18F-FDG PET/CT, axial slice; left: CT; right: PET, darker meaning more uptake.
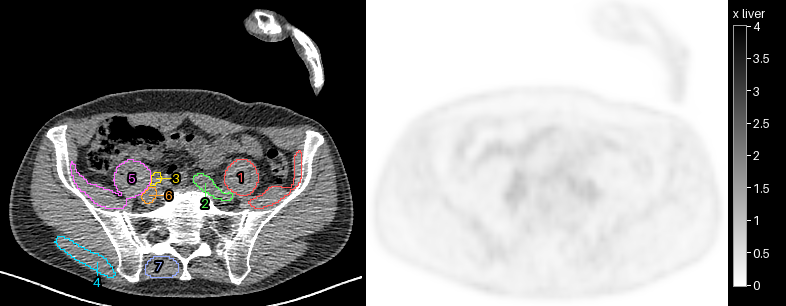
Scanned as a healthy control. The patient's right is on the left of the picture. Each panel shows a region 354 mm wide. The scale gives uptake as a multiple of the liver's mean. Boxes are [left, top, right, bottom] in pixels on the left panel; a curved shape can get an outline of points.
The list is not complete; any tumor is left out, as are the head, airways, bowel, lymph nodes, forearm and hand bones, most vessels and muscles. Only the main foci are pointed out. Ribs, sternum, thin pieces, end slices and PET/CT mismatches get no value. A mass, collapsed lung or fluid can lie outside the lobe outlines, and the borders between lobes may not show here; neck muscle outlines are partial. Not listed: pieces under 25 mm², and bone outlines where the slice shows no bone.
The slice passes through the pelvis.
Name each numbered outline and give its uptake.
1: left psoas and iliacus, about 0.2 x liver
2: left iliac vein, about 0.7 x liver
3: right iliac artery
4: right gluteus maximus, about 0.2 x liver
5: right iliopsoas muscle, about 0.2 x liver
6: right iliac vein
7: right paraspinal muscles, about 0.2 x liver
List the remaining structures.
Left iliac artery: [221, 186, 230, 192]
Left paraspinal muscles: [191, 258, 223, 280]; about 0.2 x liver
Left gluteus maximus: [253, 243, 304, 279]; about 0.2 x liver
Left gluteus medius: outline 322,159 330,164 333,173 333,206 329,219 312,231 296,235 264,254 256,254 257,240 262,232 313,188; about 0.2 x liver
Right gluteus medius: outline 37,166 46,167 59,189 107,236 113,247 112,255 88,248 37,214 31,200 31,178; about 0.2 x liver
Right gluteus minimus: [48, 147, 53, 169]
Left iliac bone: outline 308,130 323,138 313,155 309,182 256,233 247,261 249,271 240,283 231,282 224,254 228,244 244,228 248,213 273,209 299,185; about 0.4 x liver
Right iliac bone: outline 59,126 66,126 67,162 76,188 99,209 124,213 124,225 141,249 138,280 130,282 117,271 119,256 104,227 82,199 60,180 53,143 47,137 48,130; about 0.4 x liver
Sacrum: [124, 192, 246, 274]; about 0.3 x liver